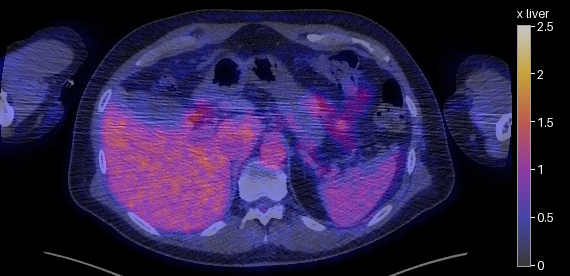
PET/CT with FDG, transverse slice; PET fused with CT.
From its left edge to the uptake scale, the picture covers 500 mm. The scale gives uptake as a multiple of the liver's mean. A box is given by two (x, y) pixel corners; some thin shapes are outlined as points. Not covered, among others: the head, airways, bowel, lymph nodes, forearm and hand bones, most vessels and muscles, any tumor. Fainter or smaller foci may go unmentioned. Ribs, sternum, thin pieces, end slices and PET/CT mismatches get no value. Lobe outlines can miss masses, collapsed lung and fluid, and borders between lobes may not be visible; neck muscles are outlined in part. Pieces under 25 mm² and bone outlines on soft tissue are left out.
The slice passes through the abdomen.
Gallbladder, (129, 90)-(186, 120), about 0.4 x liver. Liver, (103, 86)-(263, 231), here 1.1 times the whole liver's mean. Spleen (316, 152)-(395, 226): about 0.8 x liver. Stomach with its contents, (196, 52)-(326, 152), about 0.4 x liver. The aorta is at (261, 135)-(287, 163), about 1.0 x liver. IVC, (224, 139)-(244, 158), about 0.9 x liver. Portal or splenic vein at (196, 124)-(214, 135). Left paraspinal muscles, (271, 221)-(333, 249), about 0.3 x liver. The right paraspinal muscles are at (206, 222)-(260, 249), about 0.3 x liver. Left humerus (495, 112)-(511, 140): about 0.4 x liver. The right humerus is at (0, 91)-(13, 126), about 0.4 x liver. The vertebra is at (238, 174)-(287, 201) and (241, 208)-(282, 227), about 0.4 x liver. The right ribs are at (98, 90)-(110, 110) and (98, 150)-(105, 172) and (129, 213)-(159, 233) and (203, 222)-(224, 235). Left ribs at (406, 96)-(416, 115) and (408, 150)-(414, 173) and (368, 205)-(390, 224) and (302, 217)-(323, 229).